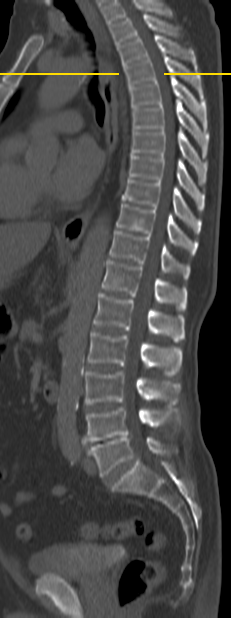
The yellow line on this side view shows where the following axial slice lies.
The slice is at T4.
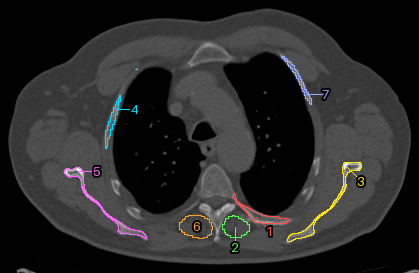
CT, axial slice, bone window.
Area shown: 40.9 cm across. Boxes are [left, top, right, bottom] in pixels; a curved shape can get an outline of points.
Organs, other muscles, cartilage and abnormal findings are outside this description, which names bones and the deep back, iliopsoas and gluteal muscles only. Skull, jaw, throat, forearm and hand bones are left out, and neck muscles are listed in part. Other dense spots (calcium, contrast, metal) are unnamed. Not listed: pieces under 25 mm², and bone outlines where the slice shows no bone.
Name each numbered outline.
1: left 5th rib
2: left deep back muscles
3: left scapula
4: right 2nd rib
5: right scapula
6: right deep back muscles
7: left 2nd rib
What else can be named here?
T4 vertebra: [201, 164, 234, 197] and outline 199,206 209,207 213,212 216,210 221,212 234,207 224,215 218,229 218,238 215,236 216,229 213,222 199,209
Part of T5: [221, 204, 234, 209] and [241, 215, 249, 220]
Left 3rd rib: [313, 158, 318, 175]
Left 4th rib: [302, 187, 312, 201]
Right 3rd rib: [111, 179, 120, 195]
Right 4th rib: [127, 207, 143, 218]
Sternum: [187, 41, 230, 66]